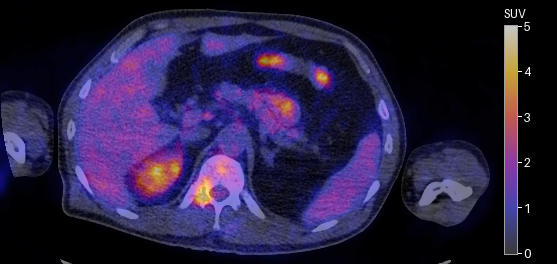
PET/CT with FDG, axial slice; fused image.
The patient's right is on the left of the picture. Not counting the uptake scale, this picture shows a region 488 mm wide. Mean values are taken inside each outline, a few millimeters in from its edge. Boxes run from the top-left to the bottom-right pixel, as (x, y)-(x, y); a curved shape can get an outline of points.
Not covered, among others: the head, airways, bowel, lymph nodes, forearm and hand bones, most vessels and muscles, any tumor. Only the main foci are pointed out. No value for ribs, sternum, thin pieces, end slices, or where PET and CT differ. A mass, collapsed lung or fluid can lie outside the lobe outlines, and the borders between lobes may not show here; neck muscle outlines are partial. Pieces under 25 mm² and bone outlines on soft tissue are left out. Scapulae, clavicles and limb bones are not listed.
Abdominal level.
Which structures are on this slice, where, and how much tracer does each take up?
Left adrenal gland: (260, 146)-(276, 165). Right kidney, (138, 152)-(182, 193), SUVmean 3.2, well above the liver. The liver is at (75, 32)-(188, 207) and (200, 32)-(253, 56), SUVmean 1.6. Pancreas outline (223, 83) (236, 84) (243, 91) (251, 89) (262, 94) (263, 103) (276, 122) (284, 129) (302, 132) (307, 140) (286, 139) (263, 130) (253, 108) (218, 97) (217, 91): SUVmean 1.4, similar to the liver. Spleen (301, 132)-(380, 222): SUVmean 1.6, similar to the liver. Stomach at (268, 97)-(297, 123). Aorta, (217, 124)-(250, 154), SUVmean 1.2, below the liver. The inferior vena cava is at (180, 126)-(210, 142), SUVmean 0.9, below the liver. The portal and splenic vein is at (183, 111)-(200, 123) and (271, 135)-(299, 148). The left deep back muscles are at (223, 209)-(293, 242), SUVmean 0.6. Right deep back muscles (152, 208)-(213, 231): SUVmean 0.7. Vertebra, (195, 156)-(243, 227), SUVmean 2.1 away from the focus. Right ribs: (80, 80)-(90, 96) and (67, 120)-(74, 137) and (75, 166)-(91, 193) and (180, 185)-(198, 207) and (117, 209)-(136, 217). Left ribs at (378, 100)-(388, 117) and (385, 135)-(391, 151) and (365, 180)-(379, 200) and (241, 190)-(263, 217) and (314, 220)-(336, 230).
On PET there is increased uptake at (153, 167)-(160, 176), in or next to the right kidney (peak SUV 4.7 in this picture).
A focus of increased uptake lies in the spine, at (197, 188)-(208, 199); peak SUV 4.4 in this picture.
There is increased uptake outside the named organs at (261, 59)-(270, 62) (peak SUV 4.5 in this picture).